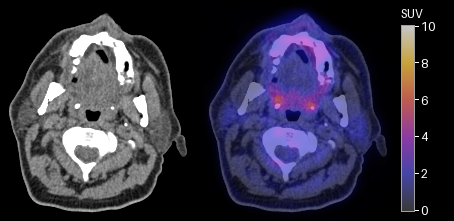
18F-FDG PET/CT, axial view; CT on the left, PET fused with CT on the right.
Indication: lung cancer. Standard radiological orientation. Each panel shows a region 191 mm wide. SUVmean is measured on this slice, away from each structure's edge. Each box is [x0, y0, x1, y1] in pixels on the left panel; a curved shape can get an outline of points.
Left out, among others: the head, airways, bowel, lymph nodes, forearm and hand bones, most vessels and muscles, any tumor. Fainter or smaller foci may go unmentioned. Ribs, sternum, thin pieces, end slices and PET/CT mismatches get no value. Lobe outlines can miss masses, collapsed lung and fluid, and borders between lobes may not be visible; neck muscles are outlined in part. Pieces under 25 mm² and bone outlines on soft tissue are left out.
Level of the upper cervical spine.
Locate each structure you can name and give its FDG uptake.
Cervical vertebrae (parts of two levels): [64, 127, 108, 180] and [109, 133, 115, 150] and [129, 141, 134, 147]; SUVmean 2.4
Increased uptake at the level of the upper neck, near the midline, in front of the spine covers [67, 72, 130, 112] (peak SUV 5.6 in this picture). Increased uptake at the level of the upper neck, over 4 cm in front of the spine, near the midline covers [70, 33, 130, 67] (peak SUV 4.1 in this picture).